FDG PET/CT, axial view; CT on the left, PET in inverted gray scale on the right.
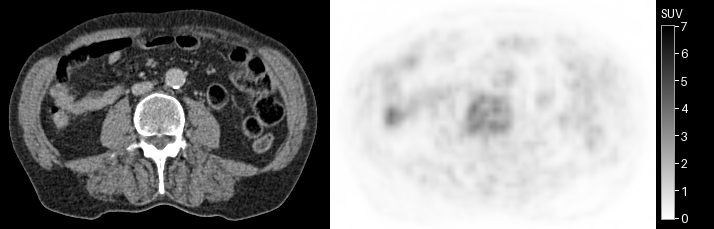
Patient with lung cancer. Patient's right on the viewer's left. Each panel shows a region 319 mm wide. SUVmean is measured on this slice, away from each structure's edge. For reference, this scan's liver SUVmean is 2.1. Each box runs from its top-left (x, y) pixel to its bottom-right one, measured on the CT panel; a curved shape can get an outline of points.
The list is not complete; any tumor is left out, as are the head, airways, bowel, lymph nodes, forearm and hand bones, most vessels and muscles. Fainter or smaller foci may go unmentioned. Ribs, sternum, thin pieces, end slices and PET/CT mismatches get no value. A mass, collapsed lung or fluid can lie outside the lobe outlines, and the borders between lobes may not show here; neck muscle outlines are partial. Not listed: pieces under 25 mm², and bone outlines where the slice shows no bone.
The slice passes through the abdomen.
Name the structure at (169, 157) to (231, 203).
Left deep back muscles, SUVmean about 0.7.
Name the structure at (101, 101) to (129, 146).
Right psoas, SUVmean about 0.9.
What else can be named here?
Inferior vena cava: (132, 81) to (152, 94)
Aorta: (166, 67) to (185, 86); SUVmean about 1.5, below the liver
Vertebra: (133, 94) to (184, 136) and outline (179, 139) (186, 145) (179, 147) (175, 156) (167, 156) (164, 160) (161, 193) (158, 166) (152, 158) (145, 156) (142, 143) (161, 151); SUVmean about 2.5
Right deep back muscles: (89, 160) to (156, 200); SUVmean about 0.7
Left psoas: (187, 100) to (219, 146); SUVmean about 0.7